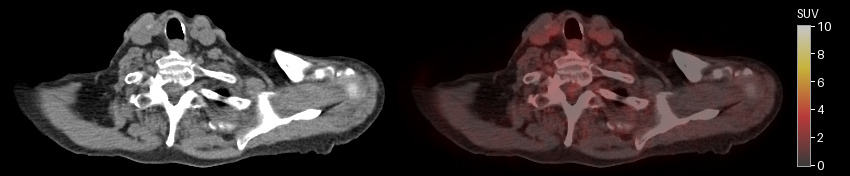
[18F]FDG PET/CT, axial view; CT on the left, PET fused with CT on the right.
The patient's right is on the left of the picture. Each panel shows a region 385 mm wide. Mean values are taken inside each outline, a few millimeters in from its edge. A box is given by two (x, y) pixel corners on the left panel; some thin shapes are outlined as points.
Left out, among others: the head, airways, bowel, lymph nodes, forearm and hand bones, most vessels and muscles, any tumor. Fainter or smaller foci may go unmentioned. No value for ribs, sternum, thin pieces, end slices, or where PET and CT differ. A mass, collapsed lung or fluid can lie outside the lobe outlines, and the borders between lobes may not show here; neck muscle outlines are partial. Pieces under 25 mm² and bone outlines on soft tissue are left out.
Lower neck and top of the chest.
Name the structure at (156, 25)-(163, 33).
Right thyroid lobe.
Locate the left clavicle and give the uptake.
At (274, 49)-(308, 80) and (313, 68)-(333, 78); SUVmean 0.3.
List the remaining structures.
Right deep back muscles: (139, 107)-(167, 138); SUVmean 0.9
Right ribs: (125, 72)-(143, 83) and (130, 95)-(136, 102)
Left deep back muscles: (179, 110)-(204, 144); SUVmean 1.0
Left humerus: (341, 77)-(360, 102)
Left scapula: outline (260, 92) (276, 94) (268, 100) (279, 116) (286, 117) (307, 109) (319, 113) (259, 134) (240, 149) (243, 135) (259, 123) (257, 93) and (336, 69)-(355, 82); SUVmean 0.7
Left ribs: (201, 70)-(235, 83) and (200, 89)-(222, 99) and (223, 97)-(249, 109)
Vertebrae (parts of three levels): (156, 51)-(190, 67) and (137, 68)-(193, 101) and outline (191, 91) (202, 97) (205, 106) (185, 108) (176, 122) (172, 144) (168, 144) (166, 140) (170, 135) (171, 120) (165, 102) (175, 107) (183, 94) and (136, 94)-(158, 107); SUVmean 1.2